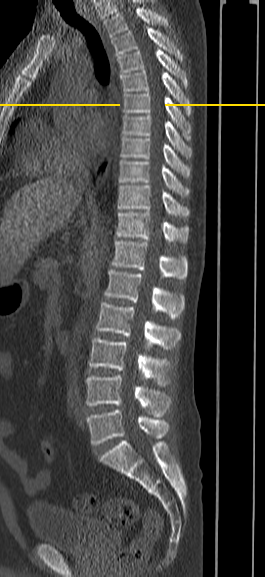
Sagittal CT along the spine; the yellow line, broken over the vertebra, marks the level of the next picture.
Level: T6.
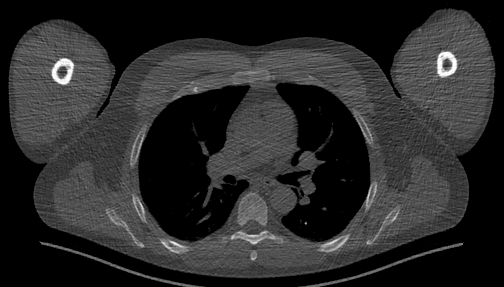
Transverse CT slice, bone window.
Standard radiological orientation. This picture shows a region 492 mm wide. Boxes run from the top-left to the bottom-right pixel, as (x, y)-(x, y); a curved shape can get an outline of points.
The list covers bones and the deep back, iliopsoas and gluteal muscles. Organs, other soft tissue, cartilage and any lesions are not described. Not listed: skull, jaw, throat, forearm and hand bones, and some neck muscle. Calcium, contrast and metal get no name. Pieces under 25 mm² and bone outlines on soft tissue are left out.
The part of T5 is at (251, 251)-(256, 259). The T6 vertebra is at (237, 194)-(266, 225) and (230, 231)-(283, 243). Left 4th rib at (354, 112)-(372, 143). The left 5th rib is at (365, 181)-(376, 210). The left 6th rib is at (317, 235)-(347, 251). Right 4th rib: (130, 126)-(146, 166). The right 5th rib is at (133, 195)-(146, 222). The right 6th rib is at (160, 240)-(187, 253). Sternum at (232, 68)-(269, 83). The left humerus is at (436, 51)-(458, 77). The right humerus is at (51, 57)-(74, 85). Left scapula: (367, 207)-(399, 243). The right scapula is at (106, 208)-(143, 246). The left deep back muscles are at (259, 241)-(295, 262). Right deep back muscles at (211, 240)-(249, 263).